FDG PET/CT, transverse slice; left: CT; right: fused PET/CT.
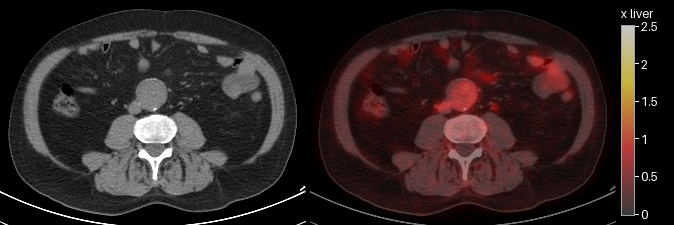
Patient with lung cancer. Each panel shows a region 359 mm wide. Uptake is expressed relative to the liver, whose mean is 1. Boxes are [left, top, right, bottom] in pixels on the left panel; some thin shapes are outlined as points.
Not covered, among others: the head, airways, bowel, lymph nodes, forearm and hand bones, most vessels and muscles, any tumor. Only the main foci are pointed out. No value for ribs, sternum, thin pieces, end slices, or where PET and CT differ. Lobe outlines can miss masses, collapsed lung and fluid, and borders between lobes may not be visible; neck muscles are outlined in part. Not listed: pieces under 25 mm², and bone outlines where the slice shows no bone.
Abdomen.
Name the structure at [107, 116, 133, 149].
Right psoas muscle, about 0.2 x liver.
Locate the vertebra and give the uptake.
At [135, 115, 176, 142] and outline 166,150 170,150 170,155 160,160 156,169 156,178 153,178 150,162 146,158 139,156 139,153 144,151 155,158; about 0.4 x liver.
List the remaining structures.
Left paraspinal muscles: [161, 157, 210, 193]; about 0.3 x liver
Aorta: [139, 79, 166, 109]; about 0.8 x liver
Right paraspinal muscles: [97, 160, 150, 195]; about 0.3 x liver
IVC: [129, 101, 141, 113]
Left psoas muscle: [175, 114, 202, 147]; about 0.2 x liver